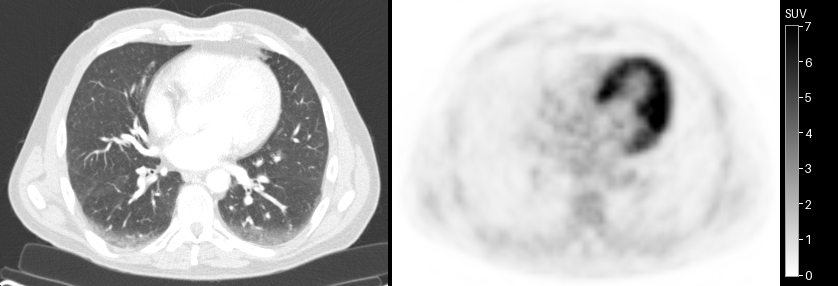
18F-FDG PET/CT, axial view (lung window); CT on the left, PET in inverted gray scale on the right.
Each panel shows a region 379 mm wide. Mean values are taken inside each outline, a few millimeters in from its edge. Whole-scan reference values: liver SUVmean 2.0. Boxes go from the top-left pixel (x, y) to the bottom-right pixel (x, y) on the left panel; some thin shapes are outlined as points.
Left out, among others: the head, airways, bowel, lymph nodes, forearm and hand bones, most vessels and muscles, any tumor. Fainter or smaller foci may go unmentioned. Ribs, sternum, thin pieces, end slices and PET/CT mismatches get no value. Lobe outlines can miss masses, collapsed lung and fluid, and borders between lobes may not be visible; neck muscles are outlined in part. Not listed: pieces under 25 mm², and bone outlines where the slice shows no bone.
Thoracic level.
The left lower lobe is at (218, 159) to (322, 246), SUVmean about 0.7, well below the liver. Right lower lobe, (78, 156) to (183, 247), SUVmean about 0.7, well below the liver. The right middle lobe is at (66, 42) to (189, 179), SUVmean about 0.6, well below the liver. Left upper lobe, (243, 50) to (328, 184), SUVmean about 0.5, well below the liver. The right upper lobe is at (70, 179) to (94, 198). Myocardium, outline (243, 59) (265, 62) (276, 73) (282, 90) (277, 123) (262, 141) (252, 146) (241, 146) (237, 139) (263, 121) (269, 106) (269, 88) (257, 70) (241, 72) (228, 95) (219, 103) (204, 99) (213, 82) (227, 68), SUVmean about 5.9, well above the liver. The left atrium is at (166, 120) to (236, 169), SUVmean about 1.9, similar to the liver. Right atrium (141, 79) to (176, 133): SUVmean about 1.5, below the liver. Left ventricle, (203, 70) to (268, 138), SUVmean about 3.6, above the liver. Right ventricle (170, 51) to (242, 95): SUVmean about 1.8, similar to the liver. The aorta is at (206, 168) to (229, 192) and (178, 102) to (200, 124), SUVmean about 1.9, similar to the liver. Left deep back muscles (200, 245) to (239, 263): SUVmean about 0.8. Right deep back muscles (158, 245) to (189, 264): SUVmean about 0.8. The left scapula is at (339, 191) to (353, 209). Right scapula: (28, 186) to (44, 207). Sternum: (176, 27) to (223, 40). The vertebrae (parts of two levels) are at (166, 187) to (231, 250) and (192, 245) to (197, 264), SUVmean about 2.0. The right ribs are at outline (132, 29) (137, 31) (136, 36) (120, 45) (100, 52) (104, 43) (118, 34) and (56, 120) to (65, 153) and (61, 177) to (72, 212) and (143, 218) to (177, 252) and (86, 231) to (114, 256). Left ribs: (266, 36) to (283, 52) and (323, 96) to (333, 129) and (327, 156) to (337, 179) and (309, 197) to (328, 232) and outline (216, 219) (220, 226) (238, 241) (253, 247) (272, 250) (274, 253) (268, 256) (255, 255) (241, 249) (214, 223).